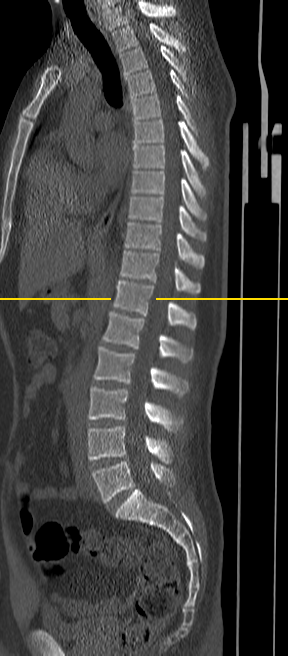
Sagittal CT along the spine; the yellow line, broken over the vertebra, marks the level of the next picture.
The line crosses the T12 vertebral body.
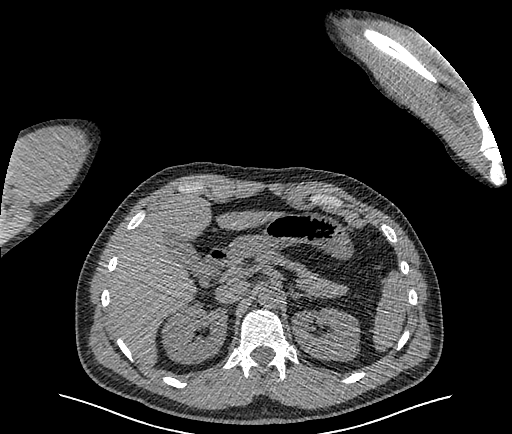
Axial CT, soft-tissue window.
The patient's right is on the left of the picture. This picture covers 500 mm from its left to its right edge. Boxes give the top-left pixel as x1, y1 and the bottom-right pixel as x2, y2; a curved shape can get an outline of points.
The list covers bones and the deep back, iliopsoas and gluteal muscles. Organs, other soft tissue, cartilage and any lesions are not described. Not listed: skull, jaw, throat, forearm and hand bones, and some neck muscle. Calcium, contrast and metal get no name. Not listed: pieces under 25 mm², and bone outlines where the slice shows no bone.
Anatomy:
T12 vertebra: x1=238 y1=310 x2=287 y2=380
Left 7th rib: x1=381 y1=226 x2=396 y2=242
Left 8th rib: x1=401 y1=263 x2=407 y2=272
Left 9th rib: x1=409 y1=290 x2=416 y2=305
Left 10th rib: x1=397 y1=332 x2=408 y2=349
Left 11th rib: x1=343 y1=373 x2=364 y2=382
Left 12th rib: x1=285 y1=346 x2=297 y2=362
Right 7th rib: x1=127 y1=213 x2=143 y2=228
Right 8th rib: x1=109 y1=258 x2=116 y2=271
Right 9th rib: x1=101 y1=290 x2=108 y2=306
Right 10th rib: x1=118 y1=340 x2=133 y2=360
Right 11th rib: x1=164 y1=378 x2=185 y2=386
Right 12th rib: x1=224 y1=350 x2=241 y2=368
Left humerus: x1=485 y1=148 x2=502 y2=184
Left deep back muscles: x1=269 y1=369 x2=340 y2=405
Right deep back muscles: x1=186 y1=370 x2=257 y2=405